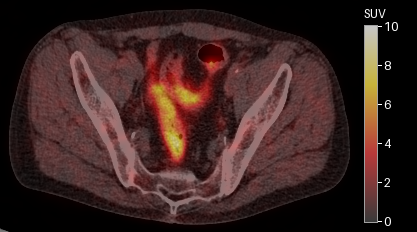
18F-FDG PET/CT, axial slice; PET fused with CT.
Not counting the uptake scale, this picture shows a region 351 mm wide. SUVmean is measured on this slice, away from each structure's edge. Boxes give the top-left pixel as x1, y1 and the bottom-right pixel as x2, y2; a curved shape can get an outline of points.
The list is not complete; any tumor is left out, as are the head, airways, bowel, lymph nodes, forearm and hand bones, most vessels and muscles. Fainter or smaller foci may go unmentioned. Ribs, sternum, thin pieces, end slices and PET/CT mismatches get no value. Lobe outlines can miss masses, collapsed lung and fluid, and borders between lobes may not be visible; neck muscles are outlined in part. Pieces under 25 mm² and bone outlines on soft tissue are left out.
Pelvis.
Outlined structures:
Left iliac artery: x1=228 y1=62 x2=240 y2=73
Right iliac artery: x1=125 y1=49 x2=135 y2=59
Left iliac vein: x1=224 y1=73 x2=233 y2=95
Right iliac vein: x1=131 y1=59 x2=143 y2=78
Left deep back muscles: x1=194 y1=203 x2=201 y2=209
Right deep back muscles: x1=142 y1=194 x2=164 y2=207
Left gluteus maximus: outline 311,153 324,156 323,167 318,172 268,190 244,204 228,207 227,203 236,194 265,171; SUVmean 0.9
Right gluteus maximus: outline 36,137 53,143 120,183 132,201 113,201 45,172 34,156 33,140; SUVmean 0.9
Left gluteus medius: outline 311,66 320,69 326,88 330,111 326,136 314,147 271,159 258,167 258,157 301,115 305,104 305,82; SUVmean 1.1
Right gluteus medius: outline 41,54 49,56 58,105 67,119 98,148 98,155 88,156 74,150 64,142 44,135 34,124 31,83 34,63; SUVmean 1.0
Left gluteus minimus: outline 304,65 309,66 309,70 297,113 277,135 265,139 268,128 279,118 290,99 296,69; SUVmean 1.0
Right gluteus minimus: outline 56,48 63,49 66,54 70,87 89,117 93,132 79,124 59,98 54,75; SUVmean 1.0
Left iliopsoas: x1=231 y1=43 x2=290 y2=108; SUVmean 0.9
Right iliopsoas: x1=71 y1=34 x2=130 y2=98; SUVmean 1.0
Left ilium: outline 282,63 287,63 290,68 283,107 261,137 237,185 232,192 225,193 227,151 233,144 242,117 273,81; SUVmean 1.2
Right ilium: outline 74,51 84,57 93,78 106,91 120,117 130,148 130,172 124,176 123,182 114,169 107,145 77,95 70,62; SUVmean 1.1
Sacrum: x1=130 y1=148 x2=226 y2=213; SUVmean 1.0
There is increased uptake at x1=151 y1=82 x2=201 y2=159 and x1=208 y1=61 x2=215 y2=68 (brightest of these: peak SUV 8.4 in this picture).